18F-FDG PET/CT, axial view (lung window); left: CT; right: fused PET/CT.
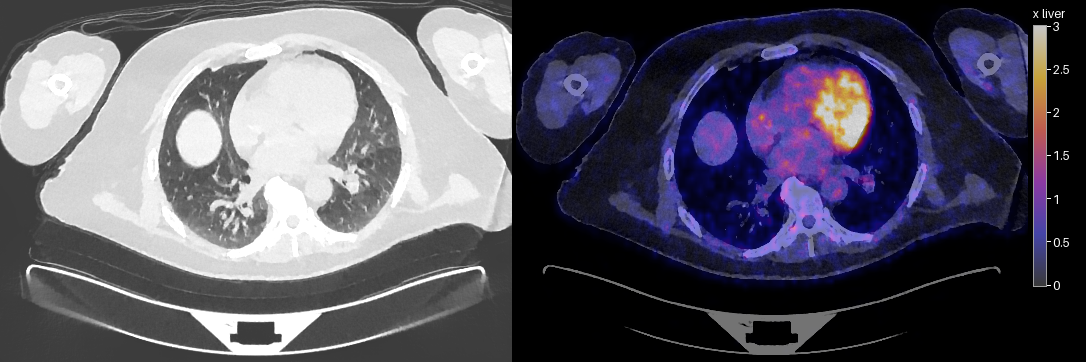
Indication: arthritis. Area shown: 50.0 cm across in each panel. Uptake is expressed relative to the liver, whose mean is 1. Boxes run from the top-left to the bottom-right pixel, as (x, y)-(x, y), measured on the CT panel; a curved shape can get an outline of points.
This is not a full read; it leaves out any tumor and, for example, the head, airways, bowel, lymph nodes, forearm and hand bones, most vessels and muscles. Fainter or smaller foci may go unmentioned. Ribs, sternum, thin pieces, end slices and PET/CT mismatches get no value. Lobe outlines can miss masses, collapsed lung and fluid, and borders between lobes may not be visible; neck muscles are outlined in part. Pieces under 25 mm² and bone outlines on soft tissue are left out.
Lower chest and upper abdomen.
Liver, (175, 108)-(221, 169), mean uptake on this slice 0.8 times the whole liver's mean. Left lower lobe, (318, 142)-(401, 232), mean uptake 0.3 times the liver's. Right lower lobe (158, 133)-(268, 249): mean uptake 0.3 times the liver's. The right middle lobe is at outline (261, 59) (266, 59) (266, 63) (243, 82) (229, 107) (228, 130) (237, 155) (226, 149) (224, 130) (215, 114) (201, 104) (189, 107) (178, 118) (172, 133) (163, 133) (173, 102) (202, 70) (207, 67) (213, 70) (251, 67), mean uptake 0.2 times the liver's. Left upper lobe outline (319, 48) (343, 56) (372, 76) (392, 107) (400, 141) (384, 144) (361, 155) (336, 155) (351, 125) (358, 120) (361, 104) (350, 70) (340, 61) (321, 54): mean uptake 0.3 times the liver's. The right upper lobe is at (224, 59)-(260, 67). The myocardium is at outline (321, 68) (342, 72) (350, 80) (356, 100) (350, 127) (330, 145) (320, 144) (315, 139) (333, 131) (345, 111) (345, 97) (333, 79) (323, 79) (316, 86) (302, 121) (292, 111) (292, 103) (304, 83), mean uptake 2.6 times the liver's. Left atrium, (255, 129)-(314, 173), mean uptake 0.9 times the liver's. The right atrium is at (229, 95)-(254, 147), mean uptake 0.9 times the liver's. Left ventricle (292, 79)-(344, 138): mean uptake 2.6 times the liver's. Right ventricle (266, 63)-(316, 104): mean uptake 1.1 times the liver's. Aorta (247, 94)-(283, 130) and (305, 177)-(332, 203): mean uptake 0.8 times the liver's. Left deep back muscles, (298, 236)-(331, 253), mean uptake 0.5 times the liver's. Right deep back muscles, (264, 237)-(291, 258), mean uptake 0.5 times the liver's. Left humerus (462, 51)-(484, 74): mean uptake 0.2 times the liver's. Right humerus, (46, 71)-(71, 95), mean uptake 0.3 times the liver's. The sternum is at (245, 43)-(281, 59). Vertebrae (parts of two levels), (265, 179)-(324, 247) and (293, 243)-(298, 256), mean uptake 0.7 times the liver's. Right ribs at outline (195, 66) (199, 71) (183, 86) (170, 110) (163, 118) (164, 108) (175, 88) and (147, 149)-(157, 179) and (163, 208)-(185, 236) and outline (274, 212) (278, 220) (266, 237) (263, 248) (236, 257) (223, 254) (232, 249) (243, 248) (256, 240) (272, 221). The left ribs are at (343, 52)-(380, 82) and (392, 103)-(405, 133) and outline (406, 163) (410, 169) (408, 178) (404, 190) (392, 207) (395, 186) and outline (309, 209) (313, 216) (330, 230) (356, 234) (355, 239) (328, 241) (308, 219).